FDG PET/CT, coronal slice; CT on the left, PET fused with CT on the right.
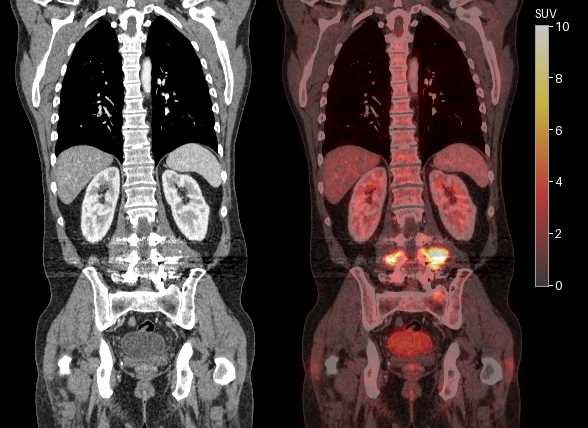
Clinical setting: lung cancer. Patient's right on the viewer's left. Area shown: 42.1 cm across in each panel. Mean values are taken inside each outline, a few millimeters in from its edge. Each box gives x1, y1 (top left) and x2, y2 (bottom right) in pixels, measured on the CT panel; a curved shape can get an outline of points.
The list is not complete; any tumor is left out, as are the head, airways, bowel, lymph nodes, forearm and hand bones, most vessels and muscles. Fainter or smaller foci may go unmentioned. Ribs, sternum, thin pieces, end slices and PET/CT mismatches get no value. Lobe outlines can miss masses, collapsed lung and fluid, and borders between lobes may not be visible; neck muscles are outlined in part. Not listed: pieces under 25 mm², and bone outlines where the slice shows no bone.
The plane lies in the back part of the trunk.
Bladder x1=137 y1=347 x2=161 y2=359: SUV up to 3.7 here. The left kidney is at x1=162 y1=169 x2=208 y2=239, mean SUV 2.4. Right kidney, x1=81 y1=166 x2=119 y2=241, mean SUV 2.5. Liver, x1=56 y1=146 x2=112 y2=203, mean SUV 2.1. The lower lobe of the left lung is at x1=145 y1=51 x2=216 y2=163, mean SUV 0.6. Lower lobe of the right lung, x1=56 y1=63 x2=122 y2=160, mean SUV 0.6. The upper lobe of the left lung is at outline 157,17 161,17 171,24 189,41 199,60 200,70 207,86 207,95 200,89 196,79 183,68 164,55 153,55 146,50 150,26, mean SUV 0.5. Upper lobe of the right lung, x1=60 y1=21 x2=119 y2=101, mean SUV 0.5. The spleen is at x1=167 y1=142 x2=220 y2=186, mean SUV 2.1. Aorta at x1=141 y1=58 x2=150 y2=92. Left paraspinal muscles at x1=135 y1=0 x2=150 y2=8. The right paraspinal muscles are at x1=107 y1=0 x2=124 y2=13, mean SUV 1.1. Left gluteus maximus, x1=211 y1=406 x2=224 y2=426 and x1=237 y1=335 x2=244 y2=366, mean SUV 0.8. Right gluteus maximus, x1=46 y1=317 x2=60 y2=361 and x1=59 y1=399 x2=73 y2=426, mean SUV 0.7. Left gluteus medius, x1=196 y1=277 x2=239 y2=356, mean SUV 0.8. The right gluteus medius is at x1=59 y1=274 x2=91 y2=342, mean SUV 0.8. Left psoas muscle, x1=157 y1=194 x2=170 y2=233, mean SUV 0.8. The right psoas muscle is at x1=109 y1=200 x2=125 y2=254, mean SUV 1.0. The left iliac bone is at x1=176 y1=268 x2=204 y2=328, mean SUV 1.7. Left pelvic bone x1=172 y1=343 x2=192 y2=400: mean SUV 1.3. Right iliac bone, x1=83 y1=266 x2=112 y2=329, mean SUV 1.6. Right pelvic bone x1=97 y1=341 x2=111 y2=396: mean SUV 1.3. The sacrum is at x1=108 y1=284 x2=180 y2=321, mean SUV 1.7 away from the focus. Left clavicle: x1=182 y1=0 x2=207 y2=6. Right clavicle: x1=57 y1=0 x2=77 y2=4. Left femur, x1=213 y1=357 x2=234 y2=384, mean SUV 0.3. Right femur: x1=58 y1=356 x2=70 y2=373. The left scapula is at outline 206,3 213,9 213,22 216,33 224,42 231,69 232,87 230,102 228,103 226,103 224,95 225,74 211,31 200,21 192,18 189,13 190,6 202,7, mean SUV 1.2. Right scapula, outline 71,11 73,14 72,20 60,26 51,41 44,70 38,82 39,100 37,105 34,105 32,102 32,86 37,67 51,40 51,18 55,16 62,19 and x1=34 y1=0 x2=50 y2=5, mean SUV 1.2. Vertebrae (parts of 17 levels) x1=126 y1=0 x2=134 y2=6 and x1=144 y1=4 x2=152 y2=12 and x1=108 y1=7 x2=114 y2=12 and x1=120 y1=9 x2=142 y2=20 and x1=137 y1=19 x2=142 y2=29 and x1=118 y1=20 x2=126 y2=28 and x1=139 y1=31 x2=142 y2=35 and x1=120 y1=37 x2=140 y2=51 and x1=121 y1=54 x2=139 y2=66 and x1=123 y1=67 x2=139 y2=81 and x1=123 y1=82 x2=141 y2=96 and x1=123 y1=99 x2=145 y2=111 and x1=123 y1=114 x2=148 y2=126 and x1=123 y1=129 x2=149 y2=145 and x1=123 y1=146 x2=152 y2=163 and x1=123 y1=166 x2=155 y2=185 and x1=124 y1=187 x2=156 y2=206 and x1=127 y1=207 x2=155 y2=223 and x1=149 y1=232 x2=163 y2=245 and x1=129 y1=234 x2=136 y2=245 and x1=151 y1=249 x2=160 y2=265 and x1=117 y1=251 x2=138 y2=267 and x1=162 y1=257 x2=173 y2=261 and x1=111 y1=266 x2=148 y2=281 and x1=159 y1=266 x2=176 y2=276 and x1=151 y1=273 x2=160 y2=282: mean SUV 2.6 away from the focus. The right ribs are at x1=85 y1=9 x2=103 y2=25 and x1=110 y1=21 x2=114 y2=26 and x1=118 y1=34 x2=121 y2=40 and x1=68 y1=43 x2=75 y2=53 and x1=61 y1=64 x2=65 y2=74 and x1=56 y1=82 x2=60 y2=90 and x1=53 y1=97 x2=58 y2=106 and x1=52 y1=114 x2=58 y2=122 and x1=51 y1=131 x2=56 y2=140 and x1=51 y1=153 x2=55 y2=164 and x1=51 y1=182 x2=55 y2=192 and x1=57 y1=217 x2=62 y2=224. Left ribs: outline 154,7 160,7 163,11 170,14 180,25 177,25 174,21 172,21 164,14 154,10 and x1=145 y1=19 x2=150 y2=25 and x1=142 y1=36 x2=145 y2=41 and x1=191 y1=41 x2=197 y2=49 and x1=200 y1=58 x2=205 y2=68 and x1=205 y1=74 x2=211 y2=81 and x1=210 y1=87 x2=215 y2=96 and x1=212 y1=103 x2=217 y2=113 and x1=214 y1=122 x2=218 y2=131 and x1=217 y1=144 x2=221 y2=155 and x1=221 y1=171 x2=225 y2=181 and x1=221 y1=206 x2=225 y2=215.
Increased uptake in or close to the left kidney lies at x1=187 y1=186 x2=189 y2=189; SUV up to 4.2 here. On PET there is increased uptake at x1=101 y1=181 x2=109 y2=185, in or next to the right kidney (SUV up to 4.3 here).
There is a focus of increased uptake in the abdomen, left of the midline, next to the spine (peak above the display maximum of SUV 10), at x1=153 y1=246 x2=181 y2=270. Focal uptake at the edge of the spine, at x1=118 y1=251 x2=136 y2=265: peak above the display maximum of SUV 10. There is a focus of increased uptake in the sacrum (SUV up to 4.9 here), at x1=167 y1=292 x2=174 y2=299.
There is also increased uptake at x1=129 y1=337 x2=147 y2=346 and x1=146 y1=334 x2=150 y2=336 (highest among them: SUV up to 4.4 here).